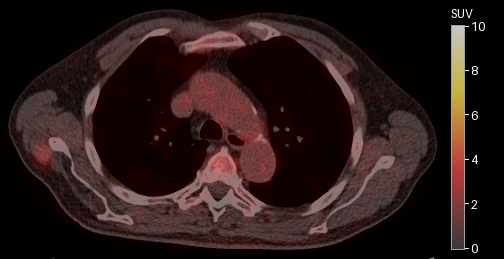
18F-FDG PET/CT, axial view; PET fused with CT.
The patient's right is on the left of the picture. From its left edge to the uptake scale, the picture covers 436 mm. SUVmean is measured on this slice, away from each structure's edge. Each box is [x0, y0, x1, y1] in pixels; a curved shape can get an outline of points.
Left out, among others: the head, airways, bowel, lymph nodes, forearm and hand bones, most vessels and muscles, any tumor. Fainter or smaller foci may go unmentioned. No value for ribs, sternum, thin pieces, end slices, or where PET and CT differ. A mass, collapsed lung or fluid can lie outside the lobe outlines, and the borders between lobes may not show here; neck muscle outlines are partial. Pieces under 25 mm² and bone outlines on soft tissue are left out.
Thoracic level.
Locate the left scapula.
Outline 383,156 392,156 392,164 377,170 357,198 333,212 326,219 325,231 311,231 312,228 321,225 334,209 355,196.
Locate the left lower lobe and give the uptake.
At [250, 167, 335, 206]; SUVmean 0.5.
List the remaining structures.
Vertebrae (parts of two levels): [202, 148, 237, 186] and outline 204,188 216,204 230,190 235,198 249,205 254,213 245,215 232,203 218,206 203,198 184,209 179,206 185,199 200,198 and [208, 205, 224, 220]; SUVmean 2.0
Right ribs: [141, 30, 166, 41] and [85, 85, 98, 115] and [87, 141, 103, 175] and outline 198,172 202,178 201,186 179,202 159,203 164,199 151,198 151,202 157,203 130,203 113,189 118,187 147,198 160,198 190,185
Left ribs: [265, 27, 280, 40] and [328, 64, 354, 103] and [352, 130, 361, 166] and outline 239,179 242,187 262,204 258,210 256,211 235,192 235,185 and outline 341,182 344,184 340,192 326,206 302,215 310,209 313,202 337,187
Left upper lobe: [230, 37, 351, 177]; SUVmean 0.4
Right deep back muscles: [175, 205, 209, 227]; SUVmean 0.8
Right scapula: outline 51,137 59,138 66,145 73,163 73,169 75,173 105,199 108,208 113,213 121,216 128,216 131,219 131,223 99,217 106,211 103,200 72,172 72,164 70,162 71,159 64,152 55,150 50,146 49,139
Left deep back muscles: [221, 208, 257, 230]; SUVmean 0.7
Aorta: [191, 73, 275, 183]; SUVmean 1.6
Right upper lobe: [93, 37, 206, 195]; SUVmean 0.5
Sternum: [190, 30, 242, 48]